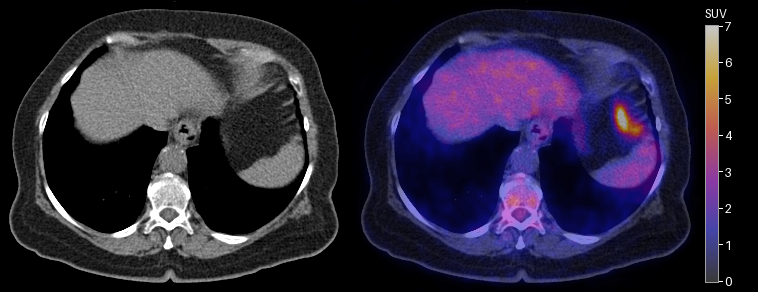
[18F]FDG PET/CT, transverse slice; left: CT; right: fused PET/CT.
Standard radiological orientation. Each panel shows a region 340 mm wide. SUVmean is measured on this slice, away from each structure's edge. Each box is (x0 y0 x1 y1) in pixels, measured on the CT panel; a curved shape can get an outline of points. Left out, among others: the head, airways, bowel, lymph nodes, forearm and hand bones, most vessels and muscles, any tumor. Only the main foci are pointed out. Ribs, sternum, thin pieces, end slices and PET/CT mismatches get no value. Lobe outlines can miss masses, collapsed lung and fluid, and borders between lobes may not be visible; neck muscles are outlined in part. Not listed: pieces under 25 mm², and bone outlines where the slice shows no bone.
Level of the lung bases and upper abdomen.
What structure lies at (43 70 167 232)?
Right lower lobe, SUVmean about 0.6.
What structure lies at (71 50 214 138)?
Liver, SUVmean about 2.7.
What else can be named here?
Right ribs: (61 68 74 84) and (40 113 47 134) and (46 188 77 226) and (114 224 136 235)
Spleen: (241 144 302 186); SUVmean about 2.2
Vertebrae (parts of two levels): (145 179 193 234) and (165 236 171 248); SUVmean about 3.1
Left lower lobe: (186 118 307 232) and (297 113 302 126); SUVmean about 0.6
Right deep back muscles: (114 230 164 252); SUVmean about 1.2
Left deep back muscles: (174 230 220 255); SUVmean about 1.0
Right middle lobe: (78 47 105 69)
Aorta: (158 145 187 172); SUVmean about 1.4
Left ribs: (292 80 301 94) and (305 118 308 131) and (297 165 311 194) and (212 233 245 243)
Inferior vena cava: (143 112 170 131); SUVmean about 2.1
There is a focus of increased uptake in the lower chest or upper abdomen, left of the midline (peak over SUV 7, where the scale ends), at (263 106 288 134).